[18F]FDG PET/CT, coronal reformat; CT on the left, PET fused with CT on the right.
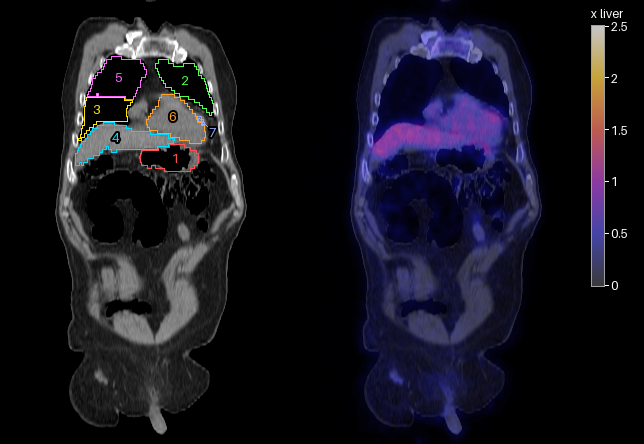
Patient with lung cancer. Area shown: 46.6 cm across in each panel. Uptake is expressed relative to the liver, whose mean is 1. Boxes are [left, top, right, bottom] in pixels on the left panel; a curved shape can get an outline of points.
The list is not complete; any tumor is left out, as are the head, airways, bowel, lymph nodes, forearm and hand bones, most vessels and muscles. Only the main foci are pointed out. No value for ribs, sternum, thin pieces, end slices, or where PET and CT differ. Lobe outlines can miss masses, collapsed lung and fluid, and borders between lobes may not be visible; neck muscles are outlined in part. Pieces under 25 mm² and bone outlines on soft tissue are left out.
The plane lies in the front part of the trunk.
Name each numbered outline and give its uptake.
1: stomach with its contents, about 0.3 x liver
2: upper lobe of the left lung, about 0.1 x liver
3: middle lobe of the right lung, about 0.2 x liver
4: liver, mean uptake on this slice 0.8 times the whole liver's mean
5: upper lobe of the right lung, about 0.1 x liver
6: right ventricle, about 0.7 x liver
7: heart muscle
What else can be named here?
Gallbladder: [77, 163, 81, 168]
Right atrium: [128, 103, 143, 118]; about 0.6 x liver
Right clavicle: [127, 31, 140, 43]
Sternum: [133, 38, 176, 58]
Right ribs: [100, 59, 104, 68] and [88, 75, 93, 83] and [80, 94, 84, 105] and [78, 113, 83, 124] and [73, 134, 77, 146] and [67, 159, 74, 180]
Left ribs: [198, 66, 201, 74] and [207, 81, 212, 93] and [215, 103, 217, 115] and [218, 122, 223, 133] and [221, 147, 228, 158]